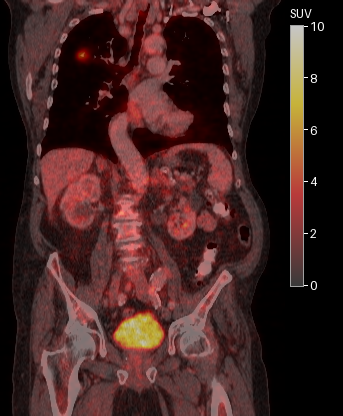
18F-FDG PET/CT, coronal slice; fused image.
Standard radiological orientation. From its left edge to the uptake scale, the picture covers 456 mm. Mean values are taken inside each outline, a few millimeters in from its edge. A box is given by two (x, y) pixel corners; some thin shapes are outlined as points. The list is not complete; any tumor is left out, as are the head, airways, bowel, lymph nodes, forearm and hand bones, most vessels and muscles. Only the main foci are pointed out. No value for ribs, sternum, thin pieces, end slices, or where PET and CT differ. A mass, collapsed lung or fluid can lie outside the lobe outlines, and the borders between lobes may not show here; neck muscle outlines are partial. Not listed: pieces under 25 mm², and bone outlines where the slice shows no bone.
The plane lies in the middle of the trunk.
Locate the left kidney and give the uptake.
At (167, 197)-(196, 239) and (164, 195)-(172, 200); SUVmean about 2.8.
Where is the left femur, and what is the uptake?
At (179, 330)-(211, 357) and (211, 379)-(232, 415); SUVmean about 1.0.
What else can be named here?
Right ilium and acetabulum: outline (54, 251) (57, 255) (60, 273) (67, 288) (82, 302) (89, 305) (97, 317) (102, 330) (105, 349) (103, 357) (99, 353) (97, 342) (94, 344) (83, 334) (68, 334) (66, 331) (68, 302) (56, 277) (47, 265) (49, 255); SUVmean about 1.3
Right kidney: (59, 174)-(100, 228); SUVmean about 2.5
Portal and splenic vein: (179, 172)-(191, 179)
Liver: (40, 150)-(93, 211); SUVmean about 2.4
Spleen: outline (181, 144) (211, 144) (220, 150) (230, 165) (231, 183) (229, 190) (216, 190) (207, 183) (207, 176) (211, 173) (211, 165) (207, 160) (206, 153) (196, 149) (181, 149) (174, 155) (165, 156) (173, 146) (180, 146); SUVmean about 2.2
Left atrium: (131, 84)-(166, 119); SUVmean about 1.8
Stomach: (162, 156)-(178, 168); SUVmean about 1.2
Left upper lobe: (164, 17)-(222, 104); SUVmean about 0.5
Aorta: (110, 112)-(145, 188) and (143, 36)-(163, 51); SUVmean about 2.0
Left ribs: (182, 11)-(197, 16) and (204, 19)-(212, 25) and (217, 32)-(224, 40) and (221, 49)-(226, 55) and (223, 64)-(227, 74) and (223, 82)-(227, 93) and (223, 103)-(228, 115) and (227, 126)-(232, 136) and (232, 152)-(236, 158) and (236, 180)-(239, 186)
Right femur: (41, 330)-(94, 415); SUVmean about 1.0
Myocardium: (162, 107)-(192, 134); SUVmean about 1.9
Pulmonary artery: (148, 58)-(164, 74); SUVmean about 1.7
Right ribs: (88, 9)-(102, 14) and (68, 19)-(78, 25) and (60, 34)-(66, 42) and (54, 49)-(59, 57) and (52, 64)-(57, 74) and (52, 79)-(56, 89) and (47, 97)-(51, 108) and (43, 118)-(47, 128) and (37, 144)-(40, 155) and (34, 176)-(37, 185)
Right inferior pubic (ischiopubic) ramus: (117, 369)-(127, 383); SUVmean about 1.5
Left thyroid lobe: (147, 0)-(158, 21); SUVmean about 1.5
Left iliopsoas: outline (153, 234) (173, 260) (177, 268) (181, 289) (184, 292) (193, 292) (199, 289) (216, 275) (212, 288) (183, 316) (174, 316) (173, 314) (173, 304) (166, 288) (162, 262) (153, 243) and (199, 365)-(211, 381); SUVmean about 1.2
Right iliopsoas: outline (103, 221) (106, 223) (107, 239) (111, 249) (110, 269) (97, 304) (91, 306) (82, 301) (68, 288) (62, 270) (64, 268) (73, 280) (80, 285) (87, 285) (90, 282) (91, 257) (98, 237) (98, 230) (101, 228); SUVmean about 1.1
Pancreas: (176, 180)-(194, 192); SUVmean about 2.1
Left lower lobe: (133, 94)-(231, 156); SUVmean about 0.7
Right upper lobe: (58, 13)-(125, 80); SUVmean about 0.6
Right thyroid lobe: (126, 2)-(135, 20)
Right scapula: (26, 73)-(31, 98)
Right gluteus medius: (31, 270)-(55, 353); SUVmean about 0.9
Left iliac artery: (150, 268)-(164, 293) and (167, 302)-(172, 308); SUVmean about 2.0
Right lower lobe: (41, 75)-(127, 162); SUVmean about 0.5
Left gluteus medius: (227, 304)-(238, 327); SUVmean about 0.7
Urinary bladder: (114, 317)-(163, 349); peak SUV 9.5 in this picture
Left pubic bone: (146, 365)-(156, 383); SUVmean about 1.2
Left iliac vein: (129, 270)-(147, 301) and (162, 307)-(170, 319); SUVmean about 2.0
Right adrenal gland: (96, 159)-(105, 173)
Right humerus: (46, 0)-(62, 3)
Right iliac vein: (109, 272)-(120, 304); SUVmean about 1.8
Vertebrae (parts of four levels): (123, 195)-(128, 196) and (115, 201)-(137, 218) and (114, 221)-(140, 241) and (120, 244)-(137, 250) and (124, 255)-(137, 259); SUVmean about 2.6
Right gluteus minimus: (49, 287)-(67, 346); SUVmean about 0.6
Left adrenal gland: (151, 167)-(168, 188); SUVmean about 2.5
Left gluteus minimus: (211, 289)-(230, 333); SUVmean about 0.7
Left ilium and acetabulum: outline (223, 270) (226, 270) (231, 275) (231, 278) (222, 285) (210, 308) (206, 311) (203, 327) (200, 331) (189, 331) (183, 334) (181, 338) (176, 338) (173, 343) (173, 353) (168, 353) (168, 330) (170, 324) (174, 320) (192, 312) (207, 292) (213, 288); SUVmean about 1.3
Increased uptake in or close to the left kidney lies at (181, 223)-(186, 228); peak SUV 5.0 in this picture.
Focal uptake in the right lung field, in or next to the right upper lobe, at (78, 51)-(86, 59): peak SUV 5.0 in this picture. There is a focus of increased uptake in the chest, near the midline (peak SUV 4.0 in this picture), at (131, 107)-(138, 117).